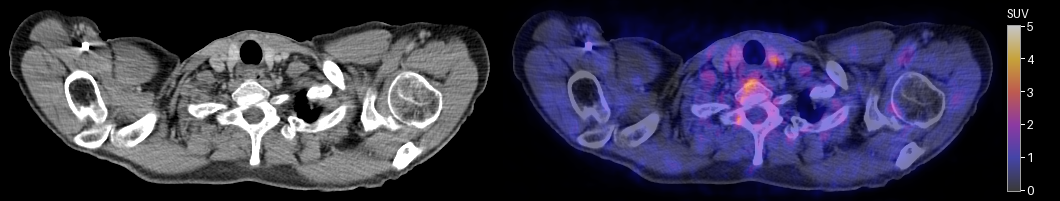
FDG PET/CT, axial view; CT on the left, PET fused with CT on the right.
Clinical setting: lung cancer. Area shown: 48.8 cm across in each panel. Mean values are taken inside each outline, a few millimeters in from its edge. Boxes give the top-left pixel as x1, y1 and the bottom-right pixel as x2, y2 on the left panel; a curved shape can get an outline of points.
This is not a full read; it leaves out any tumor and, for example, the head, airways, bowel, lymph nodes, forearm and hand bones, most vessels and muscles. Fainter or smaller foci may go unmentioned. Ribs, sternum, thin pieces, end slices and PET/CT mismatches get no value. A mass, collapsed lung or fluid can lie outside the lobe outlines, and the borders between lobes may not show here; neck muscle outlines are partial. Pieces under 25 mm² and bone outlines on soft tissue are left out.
The slice passes through the thoracic inlet.
| Structure | Location | Uptake |
|---|---|---|
| upper lobe of the left lung | x1=297 y1=96 x2=318 y2=121 | - |
| left lobe of the thyroid | x1=262 y1=46 x2=274 y2=68 | - |
| right lobe of the thyroid | x1=228 y1=45 x2=239 y2=67 | - |
| left paraspinal muscles | x1=264 y1=131 x2=292 y2=159 | mean SUV 0.9 |
| right paraspinal muscles | x1=216 y1=128 x2=249 y2=155 | mean SUV 0.8 |
| left clavicle | x1=322 y1=61 x2=344 y2=89 | mean SUV 0.7 |
| right clavicle | x1=111 y1=112 x2=156 y2=145 | mean SUV 0.6 |
| left humerus | x1=388 y1=72 x2=441 y2=128 | mean SUV 0.4 |
| right humerus | x1=65 y1=70 x2=106 y2=126 | mean SUV 0.3 |
| left scapula | x1=361 y1=95 x2=402 y2=130 and x1=393 y1=142 x2=422 y2=168 | mean SUV 0.7 |
| right scapula | x1=75 y1=122 x2=111 y2=148 | mean SUV 0.5 |
| vertebrae (parts of three levels) | x1=231 y1=80 x2=269 y2=105 and outline 262,102 272,106 278,121 259,137 258,162 251,164 253,140 250,133 232,122 220,124 216,116 246,106 239,111 241,116 250,125 256,125 265,116 264,110 257,105 and x1=282 y1=125 x2=293 y2=138 | mean SUV 2.0 |
| right rib | x1=190 y1=103 x2=225 y2=116 | - |
| left ribs | x1=307 y1=86 x2=330 y2=98 and x1=271 y1=96 x2=287 y2=103 and x1=288 y1=106 x2=344 y2=132 | - |